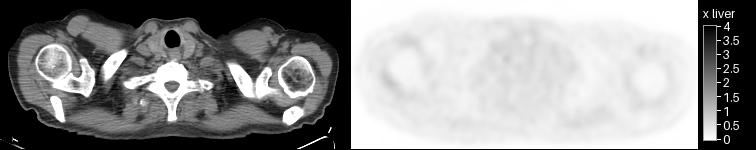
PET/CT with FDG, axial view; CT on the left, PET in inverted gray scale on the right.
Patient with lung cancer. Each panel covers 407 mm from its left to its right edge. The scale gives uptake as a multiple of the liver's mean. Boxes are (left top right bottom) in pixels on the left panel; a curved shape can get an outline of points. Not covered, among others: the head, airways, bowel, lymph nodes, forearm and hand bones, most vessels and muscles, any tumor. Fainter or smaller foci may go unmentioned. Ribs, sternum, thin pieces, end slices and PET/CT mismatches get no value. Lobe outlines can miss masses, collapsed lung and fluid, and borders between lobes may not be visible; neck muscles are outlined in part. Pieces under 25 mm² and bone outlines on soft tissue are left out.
The slice passes through the thoracic inlet.
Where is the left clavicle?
At (231 66 260 99).
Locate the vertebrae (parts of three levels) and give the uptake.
At (158 62 186 76) and outline 160,74 170,77 185,75 187,81 200,81 203,88 202,91 185,92 179,98 174,111 175,119 171,121 168,120 169,110 164,100 147,89 and (141 100 145 104); mean uptake 0.5 times the liver's.
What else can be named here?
Right humerus: (36 44 71 83); mean uptake 0.2 times the liver's
Right rib: (124 73 158 88)
Right scapula: (52 64 94 95) and (51 96 63 120); mean uptake 0.3 times the liver's
Left rib: (196 79 212 88)
Right deep back muscles: (143 97 165 119); mean uptake 0.5 times the liver's
Left scapula: (255 69 284 98) and (283 106 303 123); mean uptake 0.3 times the liver's
Right clavicle: (103 52 124 79)
Left deep back muscles: (178 95 199 120); mean uptake 0.4 times the liver's
Left thyroid lobe: (176 29 194 57)
Right thyroid lobe: (150 30 166 55)
Left humerus: (278 56 314 97); mean uptake 0.2 times the liver's